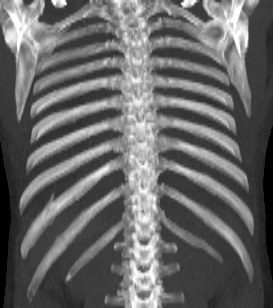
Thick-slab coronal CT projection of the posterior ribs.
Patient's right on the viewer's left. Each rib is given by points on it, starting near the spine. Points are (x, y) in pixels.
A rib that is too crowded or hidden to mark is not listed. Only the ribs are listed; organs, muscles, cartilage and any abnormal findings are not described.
Right 1st rib: (97, 3)
Left 1st rib: (179, 16)
Right 2nd rib: (99, 14) (61, 25)
Left 2nd rib: (178, 7) (201, 23)
Right 3rd rib: (103, 28) (83, 32) (64, 39)
Left 3rd rib: (161, 24) (182, 25)
Right 4th rib: (106, 45) (86, 51) (65, 56)
Left 4th rib: (164, 42) (185, 45) (207, 53)
Right 5th rib: (107, 62) (86, 68) (65, 74)
Left 5th rib: (165, 62) (186, 64) (207, 70)
Right 6th rib: (107, 82) (86, 86) (65, 93)
Left 6th rib: (165, 82) (186, 84) (207, 91)
Right 7th rib: (107, 103) (87, 109) (67, 116)
Left 7th rib: (166, 101) (187, 104) (208, 112)
Right 8th rib: (109, 123) (89, 131) (69, 140)
Left 8th rib: (168, 121) (189, 127) (210, 135)
Right 9th rib: (111, 146) (90, 154) (70, 165)
Left 9th rib: (169, 143) (190, 150) (211, 160)
Right 10th rib: (112, 166) (91, 179) (71, 195)
Left 10th rib: (170, 164) (191, 175) (213, 186)
Right 11th rib: (113, 195) (92, 210) (72, 230)
Left 11th rib: (171, 192) (192, 205) (213, 220)
Right 12th rib: (113, 231) (92, 250) (72, 270)
Left 12th rib: (172, 226) (192, 239) (213, 252)